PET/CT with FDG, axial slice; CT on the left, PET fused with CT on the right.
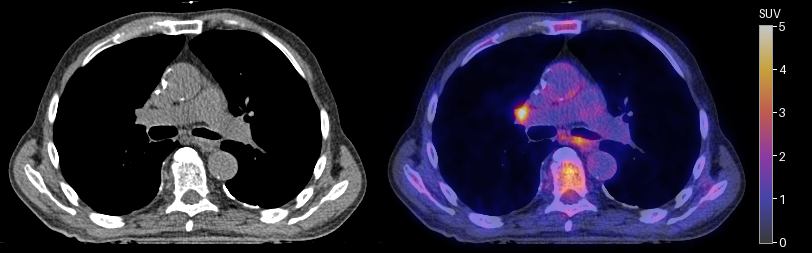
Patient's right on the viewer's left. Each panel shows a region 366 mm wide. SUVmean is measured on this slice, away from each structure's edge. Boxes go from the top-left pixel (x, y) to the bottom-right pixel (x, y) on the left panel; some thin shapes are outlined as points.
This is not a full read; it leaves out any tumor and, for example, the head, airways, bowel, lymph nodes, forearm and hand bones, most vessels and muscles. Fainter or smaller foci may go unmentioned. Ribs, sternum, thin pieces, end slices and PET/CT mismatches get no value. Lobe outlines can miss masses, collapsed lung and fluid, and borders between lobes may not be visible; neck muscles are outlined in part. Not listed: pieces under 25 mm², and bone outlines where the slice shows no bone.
Chest.
| Structure | Location | Uptake |
|---|---|---|
| left lower lobe | (222, 135) to (320, 207) | SUVmean about 0.3 |
| right lower lobe | (54, 122) to (178, 215) | SUVmean about 0.3 |
| right middle lobe | (71, 115) to (112, 130) | - |
| left upper lobe | (190, 30) to (320, 135) | SUVmean about 0.2 |
| right upper lobe | (56, 34) to (184, 135) | SUVmean about 0.3 |
| aorta | (165, 62) to (199, 100) and (208, 150) to (238, 180) | SUVmean about 1.4 |
| pulmonary artery | outline (207, 87) (219, 91) (224, 110) (234, 122) (249, 128) (249, 137) (239, 138) (222, 132) (203, 118) (176, 123) (151, 123) (147, 120) (151, 111) (187, 104) | SUVmean about 1.4 |
| left deep back muscles | (196, 213) to (238, 231) | SUVmean about 0.7 |
| right deep back muscles | (145, 211) to (184, 231) | SUVmean about 0.9 |
| left scapula | outline (343, 181) (346, 181) (347, 185) (340, 195) (334, 199) (323, 201) (320, 207) (306, 217) (292, 223) (289, 222) (290, 219) (304, 215) (336, 184) | - |
| right scapula | outline (27, 166) (40, 175) (47, 190) (59, 203) (75, 212) (67, 211) (45, 192) (38, 189) (26, 174) | - |
| sternum | (169, 20) to (202, 34) | - |
| vertebrae (parts of two levels) | (165, 147) to (216, 215) and (187, 219) to (192, 229) | SUVmean about 2.7 |
| right ribs | (82, 38) to (118, 64) and (50, 95) to (58, 123) and (48, 144) to (58, 167) and (62, 184) to (76, 204) and (91, 215) to (123, 226) | - |
| left ribs | (265, 34) to (304, 77) and (321, 111) to (327, 138) and (314, 158) to (324, 178) and (296, 188) to (312, 207) and (260, 208) to (286, 221) | - |
A focus of increased uptake lies in the chest, right of the midline, next to the right upper lobe and the pulmonary artery, at (136, 105) to (150, 122); peak over SUV 5, where the scale ends. There is a focus of increased uptake in the chest, near the midline (peak SUV 4.0 in this picture), at (193, 136) to (208, 145).